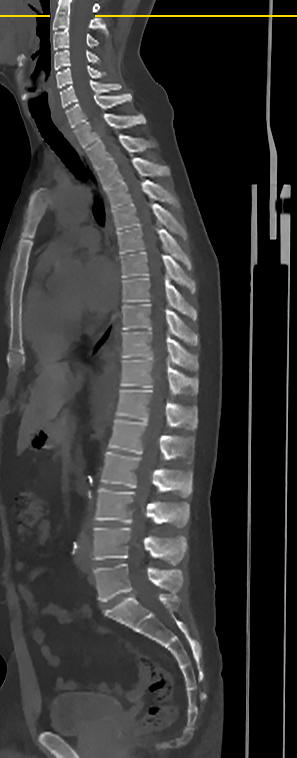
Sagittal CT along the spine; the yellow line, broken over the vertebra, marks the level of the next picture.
The line runs through the body of C2.
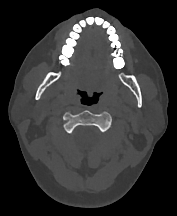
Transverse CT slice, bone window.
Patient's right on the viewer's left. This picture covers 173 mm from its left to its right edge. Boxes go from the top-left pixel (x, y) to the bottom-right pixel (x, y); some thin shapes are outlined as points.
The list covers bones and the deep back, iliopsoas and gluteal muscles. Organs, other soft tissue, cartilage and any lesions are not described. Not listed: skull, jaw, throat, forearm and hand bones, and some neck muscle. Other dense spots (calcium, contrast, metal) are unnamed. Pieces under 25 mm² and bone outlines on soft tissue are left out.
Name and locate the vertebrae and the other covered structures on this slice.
| Structure | Location |
|---|---|
| C2 vertebra | (62, 109) to (111, 134) |